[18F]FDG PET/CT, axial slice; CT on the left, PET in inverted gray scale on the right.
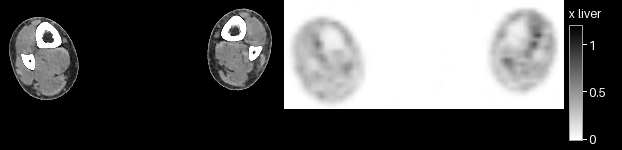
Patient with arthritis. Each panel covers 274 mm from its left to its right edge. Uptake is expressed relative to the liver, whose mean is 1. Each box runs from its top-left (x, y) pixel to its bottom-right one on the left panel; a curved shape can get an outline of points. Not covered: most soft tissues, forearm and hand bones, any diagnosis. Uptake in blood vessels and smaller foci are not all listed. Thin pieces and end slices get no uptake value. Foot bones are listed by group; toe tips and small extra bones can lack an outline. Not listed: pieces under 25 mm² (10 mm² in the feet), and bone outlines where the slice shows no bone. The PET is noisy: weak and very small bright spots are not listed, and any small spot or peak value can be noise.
Lower legs.
Anatomy and uptake:
- Left fibula: (249, 45) to (261, 59)
- Right fibula: (22, 54) to (33, 69)
- Left tibia: (222, 14) to (247, 41); about 0.1 x liver
- Right tibia: (34, 22) to (61, 47); about 0.1 x liver